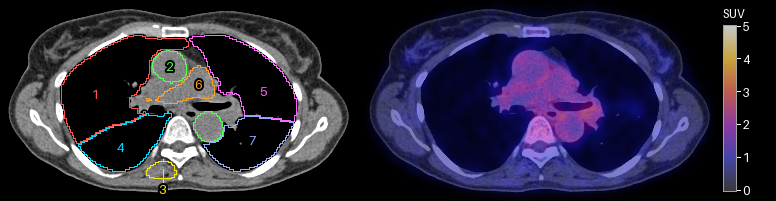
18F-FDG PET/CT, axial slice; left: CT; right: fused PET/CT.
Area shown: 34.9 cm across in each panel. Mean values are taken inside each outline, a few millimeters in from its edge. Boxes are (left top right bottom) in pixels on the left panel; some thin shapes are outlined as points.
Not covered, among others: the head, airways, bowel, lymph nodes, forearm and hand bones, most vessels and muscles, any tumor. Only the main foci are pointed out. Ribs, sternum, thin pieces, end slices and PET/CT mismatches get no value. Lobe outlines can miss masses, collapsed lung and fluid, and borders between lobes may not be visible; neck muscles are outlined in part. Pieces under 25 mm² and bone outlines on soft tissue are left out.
Chest.
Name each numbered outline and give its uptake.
1: upper lobe of the right lung, mean SUV 0.4
2: aorta, mean SUV 1.7
3: right paraspinal muscles, mean SUV 0.9
4: lower lobe of the right lung, mean SUV 0.4
5: upper lobe of the left lung, mean SUV 0.5
6: pulmonary artery, mean SUV 1.7
7: lower lobe of the left lung, mean SUV 0.5
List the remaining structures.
Left paraspinal muscles: (184 159 212 178); mean SUV 0.7
Left scapula: (287 117 326 155)
Right scapula: (30 110 67 148)
Sternum: (160 27 188 36)
Vertebra: (164 116 192 143) and (161 148 197 166); mean SUV 1.9
Right ribs: (89 33 125 55) and (55 73 65 86) and (56 104 62 121) and (73 147 119 177) and (149 148 157 158)
Left ribs: (250 44 276 63) and (294 84 300 100) and (292 121 299 140) and (241 156 277 177)